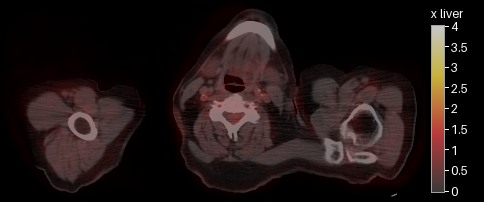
FDG PET/CT, transverse slice; fused image.
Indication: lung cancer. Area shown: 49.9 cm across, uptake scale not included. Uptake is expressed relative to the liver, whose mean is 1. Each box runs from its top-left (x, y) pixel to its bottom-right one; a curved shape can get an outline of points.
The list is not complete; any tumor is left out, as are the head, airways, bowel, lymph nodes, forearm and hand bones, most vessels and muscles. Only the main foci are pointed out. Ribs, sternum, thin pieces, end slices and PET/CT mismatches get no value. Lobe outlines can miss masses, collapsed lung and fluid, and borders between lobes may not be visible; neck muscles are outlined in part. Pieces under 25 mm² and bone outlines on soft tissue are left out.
Level of the middle cervical spine.
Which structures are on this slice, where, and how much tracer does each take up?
Left clavicle at (326, 140) to (343, 161). The left humerus is at (342, 104) to (381, 148), mean uptake 0.2 times the liver's. The right humerus is at (68, 112) to (96, 140), mean uptake 0.3 times the liver's. Left scapula, (345, 145) to (376, 162), mean uptake 0.2 times the liver's. Cervical vertebra, (210, 96) to (258, 140), mean uptake 0.4 times the liver's.